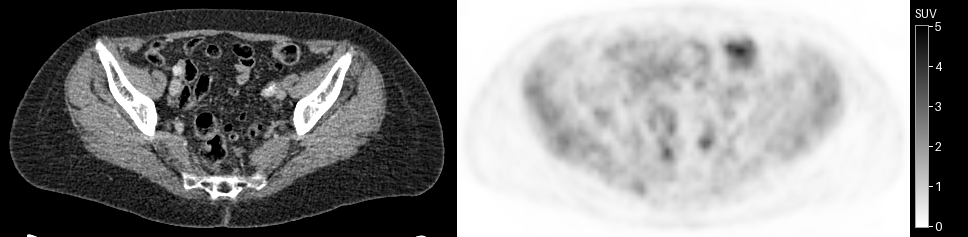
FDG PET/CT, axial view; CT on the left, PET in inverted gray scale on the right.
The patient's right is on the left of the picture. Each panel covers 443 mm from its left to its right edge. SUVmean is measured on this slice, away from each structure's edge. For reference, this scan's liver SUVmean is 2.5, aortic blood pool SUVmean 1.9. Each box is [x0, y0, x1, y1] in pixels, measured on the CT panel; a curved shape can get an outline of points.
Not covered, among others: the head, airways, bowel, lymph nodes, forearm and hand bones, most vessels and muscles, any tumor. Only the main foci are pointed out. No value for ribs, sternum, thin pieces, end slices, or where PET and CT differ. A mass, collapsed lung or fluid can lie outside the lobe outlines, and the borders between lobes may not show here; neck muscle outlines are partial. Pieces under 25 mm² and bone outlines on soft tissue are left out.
Pelvic level.
[{"structure": "left iliac artery", "location": "[263, 84, 278, 95]"}, {"structure": "right iliac artery", "location": "[172, 67, 179, 75]"}, {"structure": "left iliac vein", "location": "[275, 89, 285, 98]"}, {"structure": "right iliac vein", "location": "[169, 78, 181, 95]"}, {"structure": "left gluteus maximus", "location": "outline 339,138 358,138 358,149 347,157 312,169 279,191 268,188 269,179 295,156 314,145", "uptake": "mean SUV 1.1"}, {"structure": "right gluteus maximus", "location": "outline 86,132 108,133 147,150 176,173 184,192 169,191 141,172 94,154 83,143 82,135", "uptake": "mean SUV 1.5"}, {"structure": "left gluteus medius", "location": "[309, 67, 382, 140]", "uptake": "mean SUV 1.5"}, {"structure": "right gluteus medius", "location": "outline 80,64 87,69 91,94 136,132 137,140 110,129 86,129 77,123 66,82 69,72", "uptake": "mean SUV 1.8"}, {"structure": "left gluteus minimus", "location": "outline 352,61 364,64 355,89 341,108 325,117 329,105 342,91 346,70", "uptake": "mean SUV 1.0"}, {"structure": "right gluteus minimus", "location": "outline 92,56 101,65 108,89 128,118 112,109 95,91 88,63", "uptake": "mean SUV 1.0"}, {"structure": "left iliopsoas muscle", "location": "outline 337,49 342,50 341,57 308,94 295,97 283,88 286,76 302,75", "uptake": "mean SUV 0.9"}, {"structure": "right iliopsoas muscle", "location": "[115, 53, 164, 97]", "uptake": "mean SUV 0.9"}, {"structure": "left iliac bone", "location": "outline 346,53 350,53 350,61 338,95 313,126 299,134 294,123 297,102 310,95", "uptake": "mean SUV 1.1"}, {"structure": "right iliac bone", "location": "outline 97,42 101,42 113,56 134,88 153,102 156,113 153,135 138,128 112,94 108,73 95,48", "uptake": "mean SUV 1.2"}, {"structure": "sacrum", "location": "[183, 173, 265, 198]", "uptake": "mean SUV 0.8"}]